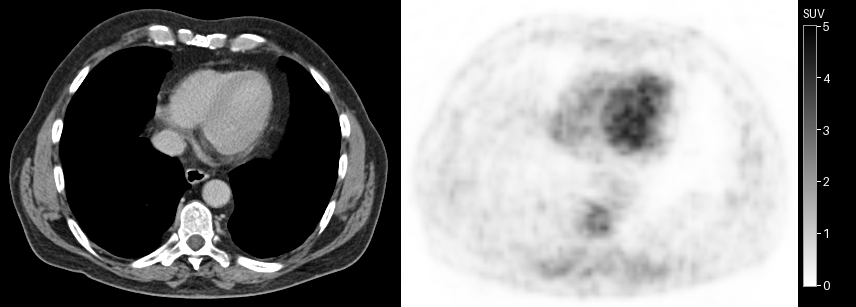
18F-FDG PET/CT, axial view; left: CT; right: PET, darker meaning more uptake.
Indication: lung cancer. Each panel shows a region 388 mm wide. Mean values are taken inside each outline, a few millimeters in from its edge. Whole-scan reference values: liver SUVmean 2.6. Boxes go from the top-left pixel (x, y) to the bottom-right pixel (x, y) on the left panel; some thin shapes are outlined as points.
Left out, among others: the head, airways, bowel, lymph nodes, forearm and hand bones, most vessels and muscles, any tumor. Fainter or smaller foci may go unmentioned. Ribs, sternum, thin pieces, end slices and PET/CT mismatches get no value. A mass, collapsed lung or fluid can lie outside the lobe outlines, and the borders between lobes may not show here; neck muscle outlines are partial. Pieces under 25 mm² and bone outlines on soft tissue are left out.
The slice passes through the chest.
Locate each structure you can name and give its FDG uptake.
Left lower lobe, (227, 136) to (339, 256), SUVmean 0.2, well below the liver. The right lower lobe is at (61, 114) to (189, 256), SUVmean 0.4, well below the liver. Right middle lobe (61, 48) to (169, 147): SUVmean 0.3, well below the liver. The left upper lobe is at (280, 57) to (340, 144), SUVmean 0.1, well below the liver. Myocardium, outline (252, 69) (262, 71) (271, 79) (276, 93) (274, 108) (265, 130) (248, 152) (229, 158) (215, 148) (240, 142) (258, 124) (269, 101) (266, 80) (250, 76) (237, 86) (222, 116) (209, 131) (208, 142) (201, 136) (200, 122) (224, 86), SUVmean 2.5, similar to the liver. The right atrium is at (153, 103) to (189, 145), SUVmean 1.6, below the liver. The left ventricle is at (209, 77) to (268, 147), SUVmean 3.3, above the liver. Right ventricle, (169, 68) to (243, 125), SUVmean 1.7, below the liver. Aorta (201, 179) to (231, 207): SUVmean 1.0, well below the liver. The inferior vena cava is at (153, 131) to (185, 156). The left deep back muscles are at (200, 260) to (249, 282), SUVmean 1.3. Right deep back muscles (141, 260) to (188, 281): SUVmean 1.4. The sternum is at (186, 34) to (211, 46). The vertebrae (parts of two levels) are at outline (193, 202) (209, 211) (213, 233) (210, 244) (226, 254) (229, 259) (227, 266) (222, 266) (207, 253) (196, 253) (205, 244) (204, 237) (198, 233) (184, 241) (192, 253) (181, 253) (167, 266) (162, 264) (165, 254) (179, 243) (182, 210) and (188, 257) to (200, 269), SUVmean 2.0. The right ribs are at (72, 68) to (86, 92) and (52, 120) to (62, 142) and (55, 168) to (63, 192) and (69, 220) to (97, 256) and outline (175, 234) (177, 236) (176, 242) (170, 245) (159, 260) (147, 265) (133, 264) (167, 245). Left ribs at (312, 69) to (329, 92) and (340, 116) to (349, 136) and (338, 156) to (345, 178) and (318, 202) to (334, 233) and (237, 257) to (280, 270).